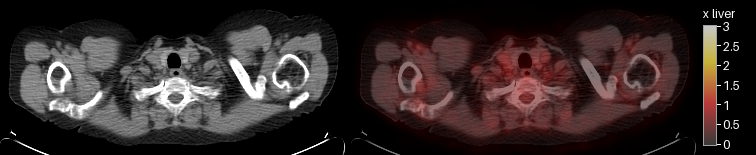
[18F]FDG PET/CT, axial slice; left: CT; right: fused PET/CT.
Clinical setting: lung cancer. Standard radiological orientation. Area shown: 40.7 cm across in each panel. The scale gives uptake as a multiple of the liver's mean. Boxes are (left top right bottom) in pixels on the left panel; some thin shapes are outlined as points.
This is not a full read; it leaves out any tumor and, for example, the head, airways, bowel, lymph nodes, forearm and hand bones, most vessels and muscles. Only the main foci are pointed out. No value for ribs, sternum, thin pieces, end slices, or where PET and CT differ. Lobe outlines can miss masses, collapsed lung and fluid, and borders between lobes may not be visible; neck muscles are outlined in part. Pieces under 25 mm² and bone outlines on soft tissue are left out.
Level of the thoracic inlet.
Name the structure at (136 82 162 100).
Right rib.
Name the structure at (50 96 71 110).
Right scapula.
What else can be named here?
Left rib: (191 85 216 98)
Right clavicle: (70 94 100 114)
Left thyroid lobe: (177 50 188 63)
Left humerus: (272 54 307 91); mean uptake 0.2 times the liver's
Vertebrae (parts of two levels): (166 77 185 83) and (154 84 203 113)
Left clavicle: outline 232,61 236,61 241,66 260,94 268,95 265,99 258,101 248,94 232,66
Left deep back muscles: (181 105 200 124); mean uptake 0.4 times the liver's
Left scapula: (290 90 307 107) and (255 77 265 93)
Right humerus: (47 61 69 91); mean uptake 0.2 times the liver's
Right deep back muscles: (150 106 169 123); mean uptake 0.4 times the liver's
Right thyroid lobe: (160 49 172 66)